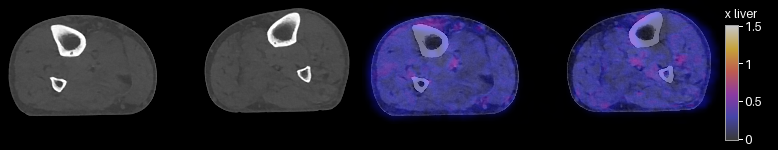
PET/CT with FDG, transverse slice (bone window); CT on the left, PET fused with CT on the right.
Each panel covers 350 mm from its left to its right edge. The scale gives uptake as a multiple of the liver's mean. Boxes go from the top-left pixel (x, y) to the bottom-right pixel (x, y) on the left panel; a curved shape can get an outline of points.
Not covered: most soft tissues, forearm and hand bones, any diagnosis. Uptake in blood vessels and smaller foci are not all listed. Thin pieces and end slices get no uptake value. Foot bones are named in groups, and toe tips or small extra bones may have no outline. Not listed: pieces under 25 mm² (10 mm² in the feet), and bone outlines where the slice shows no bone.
Lower legs.
Outlined structures:
Left fibula: (297, 65) to (312, 81)
Right fibula: (50, 76) to (66, 92)
Left tibia: (267, 11) to (301, 47); mean uptake 0.1 times the liver's
Right tibia: (50, 24) to (86, 56); mean uptake 0.1 times the liver's